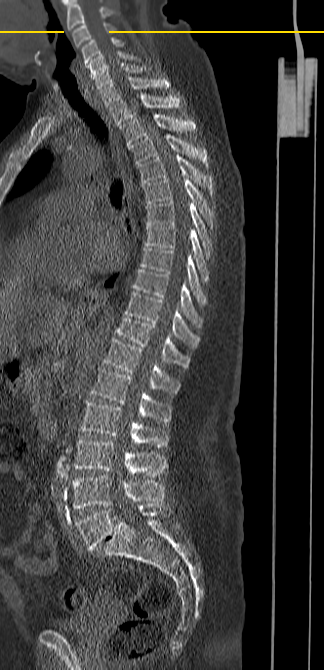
The yellow line on this side view shows where the following axial slice lies.
The line crosses the C3 vertebral body.
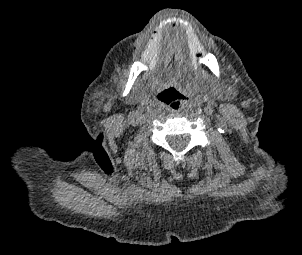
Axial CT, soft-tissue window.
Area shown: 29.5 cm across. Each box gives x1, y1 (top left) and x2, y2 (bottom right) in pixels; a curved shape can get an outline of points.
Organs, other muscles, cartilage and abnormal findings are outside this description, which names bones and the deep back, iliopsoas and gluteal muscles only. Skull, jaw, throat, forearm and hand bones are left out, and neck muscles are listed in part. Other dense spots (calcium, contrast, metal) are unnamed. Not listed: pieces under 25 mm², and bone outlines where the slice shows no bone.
The C3 vertebra is at x1=152 y1=118 x2=205 y2=161.